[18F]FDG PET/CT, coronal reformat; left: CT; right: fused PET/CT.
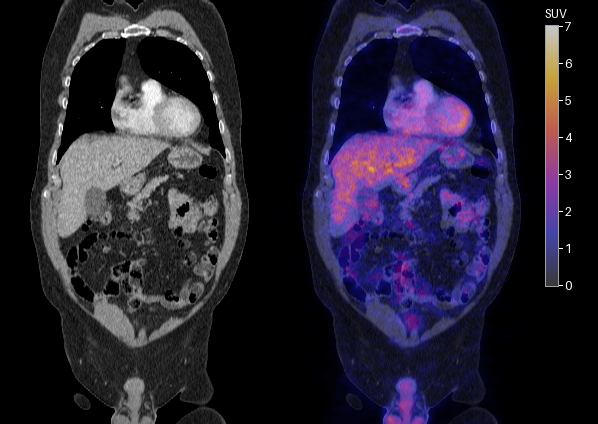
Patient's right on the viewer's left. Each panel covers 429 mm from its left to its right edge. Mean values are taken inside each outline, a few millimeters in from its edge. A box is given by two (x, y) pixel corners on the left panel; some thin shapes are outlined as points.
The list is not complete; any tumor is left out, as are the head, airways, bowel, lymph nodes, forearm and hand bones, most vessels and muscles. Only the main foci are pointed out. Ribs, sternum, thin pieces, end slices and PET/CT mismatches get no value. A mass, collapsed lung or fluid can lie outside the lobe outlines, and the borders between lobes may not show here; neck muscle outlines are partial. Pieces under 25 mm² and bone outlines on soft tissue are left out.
The plane lies in the front part of the trunk.
On this slice:
- Gallbladder: (84, 186)-(105, 215); SUVmean 2.1, below the liver
- Liver: (57, 135)-(169, 235); SUVmean 2.9
- Right lower lobe: (57, 144)-(67, 162)
- Right middle lobe: (61, 92)-(114, 145); SUVmean 0.5, well below the liver
- Left upper lobe: outline (148, 38) (163, 38) (165, 41) (179, 43) (196, 56) (208, 81) (208, 91) (210, 92) (224, 155) (216, 147) (212, 147) (209, 142) (211, 128) (206, 123) (197, 103) (152, 78) (145, 72) (137, 49) (143, 39); SUVmean 0.4, well below the liver
- Right upper lobe: (70, 39)-(124, 91); SUVmean 0.3, well below the liver
- Pancreas: outline (162, 176) (167, 176) (165, 181) (159, 183) (150, 191) (147, 198) (142, 198) (140, 203) (137, 203) (133, 208) (137, 219) (129, 219) (128, 214) (131, 211) (133, 197) (141, 192) (145, 184) (149, 184) (151, 180); SUVmean 1.4, below the liver
- Stomach: (167, 146)-(201, 170) and (119, 173)-(146, 194); SUVmean 1.9, below the liver
- Myocardium: (154, 96)-(201, 138); SUVmean 2.2, below the liver
- Right atrium: (109, 94)-(128, 130); SUVmean 1.9, below the liver
- Left ventricle: (168, 101)-(196, 132); SUVmean 2.9, similar to the liver
- Right ventricle: (128, 86)-(165, 136); SUVmean 2.5, similar to the liver
- Left iliac artery: (123, 289)-(138, 307)
- Portal and splenic vein: (113, 161)-(119, 166)
- Pulmonary artery: (142, 79)-(158, 87)
- Sternum: (123, 24)-(148, 37)
- Right ribs: (85, 43)-(94, 50) and (72, 56)-(79, 65) and (66, 77)-(69, 85) and (63, 99)-(67, 108) and (59, 124)-(62, 134) and (53, 152)-(56, 164)
- Left ribs: (176, 38)-(185, 44) and (195, 53)-(201, 59) and (207, 71)-(210, 80) and (212, 94)-(216, 104) and (218, 122)-(222, 132) and (225, 148)-(229, 160)